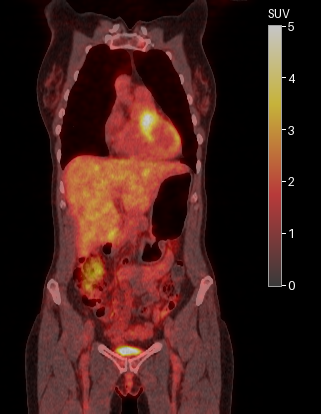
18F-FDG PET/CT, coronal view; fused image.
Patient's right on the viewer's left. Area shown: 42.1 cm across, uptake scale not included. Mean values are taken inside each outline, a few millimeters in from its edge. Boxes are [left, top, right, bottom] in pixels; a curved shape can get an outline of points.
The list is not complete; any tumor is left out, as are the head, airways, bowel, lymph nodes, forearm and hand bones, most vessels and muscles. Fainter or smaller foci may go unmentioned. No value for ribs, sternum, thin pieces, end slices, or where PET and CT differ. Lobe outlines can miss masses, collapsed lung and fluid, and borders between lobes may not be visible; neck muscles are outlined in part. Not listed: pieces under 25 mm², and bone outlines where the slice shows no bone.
The plane lies in the front part of the trunk.
The urinary bladder is at [115, 347, 141, 357], peak over SUV 5, where the scale ends. Gallbladder: [92, 245, 98, 252]. The liver is at [63, 155, 186, 256], SUVmean about 2.4. Left lower lobe at [181, 155, 195, 169]. The right lower lobe is at [60, 144, 92, 166]. The right middle lobe is at [60, 101, 110, 154], SUVmean about 0.4, well below the liver. Left upper lobe, [134, 51, 197, 156], SUVmean about 0.4, well below the liver. Right upper lobe, [68, 45, 129, 104], SUVmean about 0.4, well below the liver. Pancreas: outline 128,214 143,215 146,222 142,220 133,222 129,225 127,231 122,230 122,235 119,237 121,229 123,228 123,215. The stomach is at [149, 170, 190, 254] and [150, 253, 158, 261], SUVmean about 0.3, well below the liver. The myocardium is at outline 153,116 158,116 175,127 181,139 181,153 171,158 166,158 154,151 148,141 145,126 146,120, SUVmean about 2.7, similar to the liver. Right atrium, [104, 103, 122, 147], SUVmean about 1.4, below the liver. Left ventricle [156, 126, 178, 154]: SUVmean about 1.9, below the liver. Right ventricle, [118, 97, 160, 160], SUVmean about 1.9, below the liver. The aorta is at [114, 73, 130, 104]. Left external iliac or femoral artery at [167, 317, 171, 323]. The right external iliac or femoral artery is at [85, 318, 91, 327]. The left external iliac or femoral vein is at [164, 320, 169, 338]. The right external iliac or femoral vein is at [87, 324, 94, 340]. The pulmonary artery is at [134, 86, 152, 98], SUVmean about 1.6, below the liver. The left gluteus minimus is at [203, 294, 208, 301]. The left iliopsoas is at [170, 288, 197, 361], SUVmean about 0.7. The right iliopsoas is at [62, 302, 86, 361], SUVmean about 0.7. The left pubic bone is at outline 154,343 161,343 161,347 146,357 136,369 136,372 131,372 128,360 138,356, SUVmean about 1.3. Left ilium [196, 275, 212, 304]: SUVmean about 1.0. Right pubic bone outline 98,345 104,345 111,352 124,358 127,368 120,372 117,365 99,351: SUVmean about 1.4. Right ilium, [46, 279, 59, 304], SUVmean about 0.9. The left clavicle is at [142, 28, 145, 35]. Right clavicle: [110, 24, 117, 33]. Sternum at [110, 32, 146, 51]. The right ribs are at [85, 45, 90, 53] and [74, 71, 77, 80] and [64, 90, 68, 100] and [59, 109, 63, 117] and [56, 126, 59, 134] and [57, 150, 59, 160] and [60, 180, 62, 192] and [60, 200, 63, 205]. The left ribs are at [166, 52, 170, 59] and [179, 75, 181, 83] and [187, 96, 191, 104] and [192, 116, 195, 125] and [196, 135, 202, 143] and [196, 159, 200, 171] and [194, 193, 195, 198].